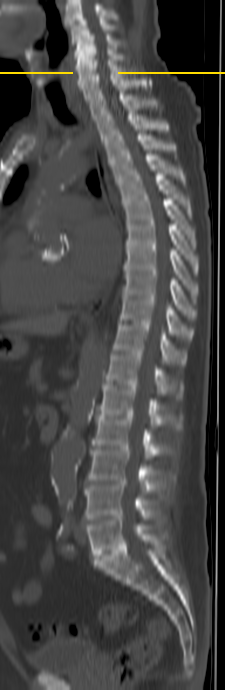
The yellow line on this side view shows where the following axial slice lies.
The line runs through the body of C6.
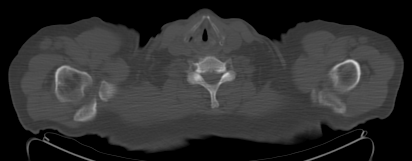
Axial CT, bone window.
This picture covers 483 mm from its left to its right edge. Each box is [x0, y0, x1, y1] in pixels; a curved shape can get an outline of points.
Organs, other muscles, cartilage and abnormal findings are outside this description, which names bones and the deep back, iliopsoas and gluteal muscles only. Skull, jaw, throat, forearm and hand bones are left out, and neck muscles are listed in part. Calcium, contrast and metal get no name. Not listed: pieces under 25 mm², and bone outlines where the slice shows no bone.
[{"structure": "C6 vertebra", "location": "[186, 56, 232, 74] and outline 222,77 234,77 218,86 215,92 216,107 211,106 211,94 204,86 188,81 188,79 201,78 207,84 215,85"}, {"structure": "part of C7", "location": "[188, 73, 200, 78] and [222, 70, 235, 76]"}, {"structure": "right clavicle", "location": "[98, 82, 115, 99]"}, {"structure": "left humerus", "location": "[329, 59, 360, 93]"}, {"structure": "right humerus", "location": "[55, 65, 90, 102]"}, {"structure": "left scapula", "location": "[320, 86, 344, 112]"}, {"structure": "right scapula", "location": "[74, 93, 97, 120]"}, {"structure": "left deep back muscles (part)", "location": "[220, 86, 239, 107]"}, {"structure": "right deep back muscles (part)", "location": "[179, 87, 204, 108]"}]